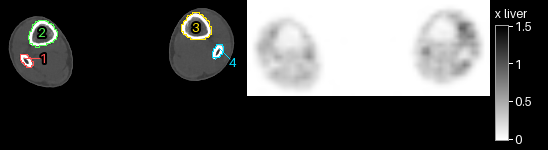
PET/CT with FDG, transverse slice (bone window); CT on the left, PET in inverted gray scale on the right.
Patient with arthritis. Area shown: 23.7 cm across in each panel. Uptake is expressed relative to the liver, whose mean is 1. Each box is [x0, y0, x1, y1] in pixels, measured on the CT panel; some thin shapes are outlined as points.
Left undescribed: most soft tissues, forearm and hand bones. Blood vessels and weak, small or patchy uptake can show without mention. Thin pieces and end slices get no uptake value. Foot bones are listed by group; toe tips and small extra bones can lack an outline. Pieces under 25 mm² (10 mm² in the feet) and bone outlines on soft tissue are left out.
Lower legs.
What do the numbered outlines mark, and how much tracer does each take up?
1: right fibula
2: right tibia, about 0.1 x liver
3: left tibia, about 0.1 x liver
4: left fibula